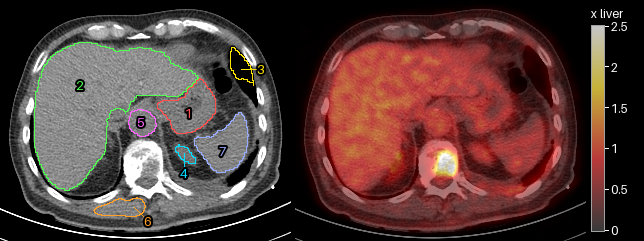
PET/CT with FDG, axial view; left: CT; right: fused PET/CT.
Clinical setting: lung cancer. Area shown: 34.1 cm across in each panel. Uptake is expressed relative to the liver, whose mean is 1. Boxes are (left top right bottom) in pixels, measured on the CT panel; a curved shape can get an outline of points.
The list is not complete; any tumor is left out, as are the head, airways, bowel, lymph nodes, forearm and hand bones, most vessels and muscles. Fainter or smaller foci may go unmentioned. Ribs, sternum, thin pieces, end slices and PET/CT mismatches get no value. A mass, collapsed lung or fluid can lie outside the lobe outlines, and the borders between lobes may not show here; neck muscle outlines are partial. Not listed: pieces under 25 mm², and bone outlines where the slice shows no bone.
Lower chest and upper abdomen.
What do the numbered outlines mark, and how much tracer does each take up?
1: stomach, mean uptake 0.7 times the liver's
2: liver, mean uptake on this slice 1.0 times the whole liver's mean
3: left upper lobe
4: left kidney
5: aorta, mean uptake 1.0 times the liver's
6: right deep back muscles, mean uptake 0.4 times the liver's
7: spleen, mean uptake 0.7 times the liver's
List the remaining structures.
Right adrenal gland: (107 136 113 146)
Right lower lobe: (30 138 33 156) and (30 124 32 131)
Right ventricle: (171 44 193 60)
Inferior vena cava: (110 109 124 119)
Left deep back muscles: (154 196 205 215); mean uptake 0.4 times the liver's
Sternum: (134 33 147 37)
Vertebra: (124 142 171 198); mean uptake 0.8 times the liver's away from the focus
Right ribs: (33 52 46 71) and (27 99 32 113) and (23 127 29 142) and (28 158 37 175) and outline 126,179 130,180 130,186 125,187 108,200 100,202 94,201 96,198 115,191 126,181 and (47 187 65 201)
Left ribs: (244 48 255 65) and (257 88 263 104) and (260 115 265 129) and (258 148 265 165) and (165 175 191 195) and (221 182 245 197)
There is a focus of increased uptake in the spine (peak above 2.5 times the liver's mean, the top of the scale), at (143 153 160 173).